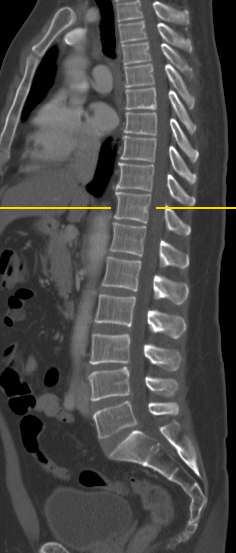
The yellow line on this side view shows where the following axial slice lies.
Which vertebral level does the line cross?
The line crosses the T11 vertebral body.
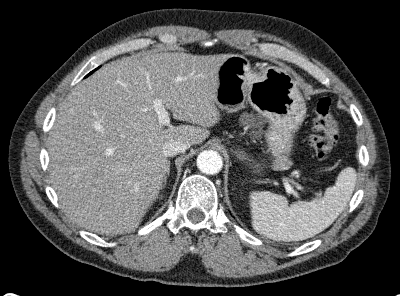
CT, axial slice, soft-tissue window.
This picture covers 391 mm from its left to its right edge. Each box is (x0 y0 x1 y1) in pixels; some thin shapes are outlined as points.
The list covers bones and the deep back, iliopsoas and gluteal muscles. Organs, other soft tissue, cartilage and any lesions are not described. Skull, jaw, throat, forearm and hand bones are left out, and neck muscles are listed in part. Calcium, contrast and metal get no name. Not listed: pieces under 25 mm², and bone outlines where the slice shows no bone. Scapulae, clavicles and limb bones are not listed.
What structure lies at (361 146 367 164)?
Left 8th rib.
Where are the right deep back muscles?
At (117 231 189 265).
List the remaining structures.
Right 6th rib: (73 57 96 84)
Left 9th rib: (350 189 363 210)
Right 11th rib: (139 207 173 233)
Left 11th rib: (234 226 261 244) and (218 210 229 223)
Left deep back muscles: (201 234 266 273)
Right 7th rib: (44 108 55 130)
T11 vertebra: (168 175 226 233)
Left 10th rib: (290 240 320 255)
Right 9th rib: (47 186 56 205)
Left 7th rib: (350 105 361 124)
Right 8th rib: (40 149 47 170)
Right 10th rib: (80 231 112 245)